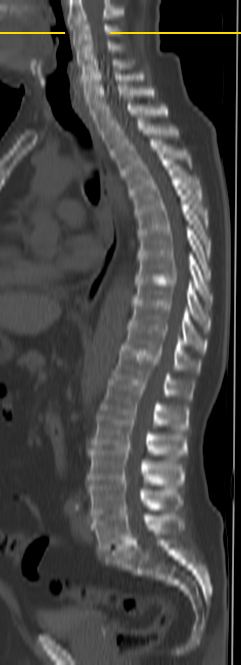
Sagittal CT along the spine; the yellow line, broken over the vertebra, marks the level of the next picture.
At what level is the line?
The slice is at C3.
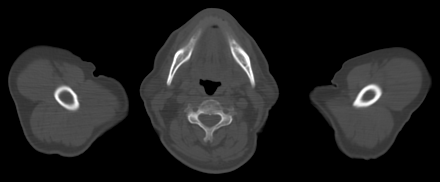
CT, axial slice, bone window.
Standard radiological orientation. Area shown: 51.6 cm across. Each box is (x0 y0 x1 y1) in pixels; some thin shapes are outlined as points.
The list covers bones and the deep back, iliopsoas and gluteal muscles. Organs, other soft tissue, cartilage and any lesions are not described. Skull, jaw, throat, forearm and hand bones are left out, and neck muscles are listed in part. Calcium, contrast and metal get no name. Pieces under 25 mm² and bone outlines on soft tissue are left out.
| Structure | Location |
|---|---|
| C3 vertebra | outline 209,99 215,100 223,108 232,108 235,113 228,124 212,132 210,141 205,141 204,129 188,120 185,109 190,105 196,112 198,106 |
| left humerus | (353 83 381 108) |
| right humerus | (54 85 79 111) |